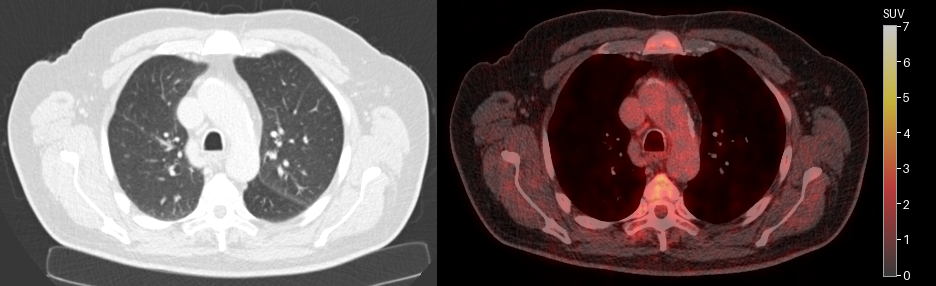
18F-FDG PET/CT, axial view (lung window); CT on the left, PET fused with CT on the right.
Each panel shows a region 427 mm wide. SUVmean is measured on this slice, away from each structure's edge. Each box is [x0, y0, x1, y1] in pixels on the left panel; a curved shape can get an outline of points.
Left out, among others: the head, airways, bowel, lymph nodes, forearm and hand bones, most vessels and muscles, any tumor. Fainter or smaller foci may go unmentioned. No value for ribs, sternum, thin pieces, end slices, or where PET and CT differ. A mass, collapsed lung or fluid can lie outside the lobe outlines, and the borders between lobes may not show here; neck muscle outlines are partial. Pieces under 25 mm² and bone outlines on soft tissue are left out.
Chest.
Anatomy and uptake:
- Lower lobe of the left lung: [243, 179, 308, 222]; mean SUV 0.6
- Upper lobe of the left lung: [234, 51, 342, 205]; mean SUV 0.4
- Upper lobe of the right lung: [108, 56, 207, 219]; mean SUV 0.5
- Aorta: [198, 80, 259, 181]; mean SUV 1.8
- Left paraspinal muscles: [226, 230, 257, 249]; mean SUV 0.9
- Right paraspinal muscles: [180, 228, 214, 249]; mean SUV 1.5
- Left scapula: outline 371,167 378,168 380,172 366,183 361,200 351,213 328,233 324,243 316,245 322,233 337,224 356,203 361,193 363,174
- Right scapula: outline 63,151 77,155 78,186 106,217 124,230 127,242 102,229 104,221 77,189 74,167 61,157; mean SUV 1.1
- Sternum: [203, 31, 242, 53]
- Vertebrae (parts of two levels): [203, 174, 237, 198] and outline 215,202 231,205 232,212 254,225 257,232 252,235 237,226 221,230 204,226 191,233 184,232 189,222 205,216 207,207 and [216, 233, 223, 250]; mean SUV 2.5
- Right ribs: [155, 43, 168, 53] and [103, 136, 111, 179] and [115, 194, 128, 212] and [184, 200, 205, 220] and [137, 217, 171, 227]
- Left ribs: [325, 80, 348, 122] and [338, 148, 350, 182] and [236, 198, 252, 219] and [300, 199, 327, 224]